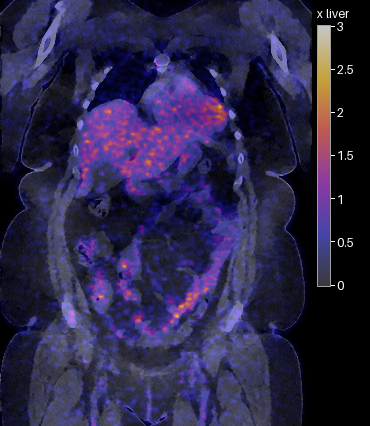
PET/CT with FDG, coronal reformat; fused image.
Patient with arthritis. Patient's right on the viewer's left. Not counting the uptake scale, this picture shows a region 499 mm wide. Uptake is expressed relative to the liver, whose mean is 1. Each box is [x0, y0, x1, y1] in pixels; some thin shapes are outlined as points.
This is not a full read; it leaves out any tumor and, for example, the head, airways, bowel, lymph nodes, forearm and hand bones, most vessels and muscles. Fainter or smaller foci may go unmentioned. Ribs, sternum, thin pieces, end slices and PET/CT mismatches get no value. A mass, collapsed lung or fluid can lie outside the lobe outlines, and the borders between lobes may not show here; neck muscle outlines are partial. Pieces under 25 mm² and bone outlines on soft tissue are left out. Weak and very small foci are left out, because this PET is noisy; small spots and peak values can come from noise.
The plane lies in the front part of the trunk.
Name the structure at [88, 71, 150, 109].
Middle lobe of the right lung, about 0.3 x liver.
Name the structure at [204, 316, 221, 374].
Left iliopsoas muscle, about 0.3 x liver.
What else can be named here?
Right external iliac or femoral artery: [97, 359, 103, 369]
Upper lobe of the right lung: [109, 60, 155, 80]; about 0.2 x liver
Left humerus: [271, 31, 286, 71]; about 0.5 x liver
Stomach with its contents: [178, 141, 201, 175] and [126, 180, 150, 199]; about 0.8 x liver
Left external iliac or femoral artery: [192, 352, 199, 373]
Right atrium: [140, 81, 161, 109]; about 0.5 x liver
Left ventricle: [205, 106, 221, 126]
Left pubic bone near the pubic tubercle: [156, 371, 160, 374]
Right ventricle: [154, 71, 204, 130]; about 0.8 x liver
Liver: [76, 100, 206, 196]; here 1.0 times the whole liver's mean
Right iliac bone: [62, 297, 75, 326]; about 0.7 x liver
Gallbladder: [93, 162, 122, 191]; about 0.3 x liver
Left ribs: [210, 69, 215, 76] and [220, 87, 225, 95] and [229, 110, 234, 119] and [235, 131, 240, 138] and [238, 154, 243, 163] and [235, 176, 241, 184]
Right iliopsoas muscle: [79, 326, 92, 359]
Heart muscle: [190, 96, 225, 130]; about 1.1 x liver
Right humerus: outline 58,0 64,2 64,10 57,20 52,45 48,53 37,64 40,42 56,14 55,2; about 0.4 x liver
Pancreas: [161, 174, 181, 191] and [149, 187, 155, 194]; about 0.5 x liver
Upper lobe of the left lung: outline 191,61 197,61 209,70 219,87 223,100 194,73 196,70
Left iliac bone: [225, 301, 242, 330]; about 0.6 x liver
Right ribs: [104, 66, 111, 73] and [92, 81, 97, 88] and [82, 100, 88, 108] and [77, 120, 81, 128] and [73, 144, 76, 155] and [72, 167, 78, 173]